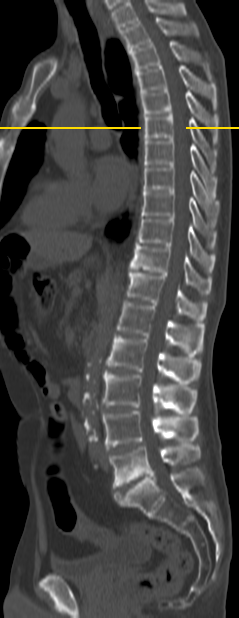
The yellow line on this side view shows where the following axial slice lies.
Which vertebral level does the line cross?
The line crosses the T6 vertebral body.
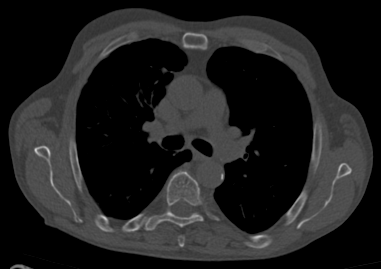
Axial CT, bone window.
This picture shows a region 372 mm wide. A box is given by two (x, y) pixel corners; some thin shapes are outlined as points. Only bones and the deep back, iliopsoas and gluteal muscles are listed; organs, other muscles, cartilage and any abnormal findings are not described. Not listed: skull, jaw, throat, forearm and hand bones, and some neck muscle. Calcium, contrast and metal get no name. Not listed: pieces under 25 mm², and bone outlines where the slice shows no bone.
[{"structure": "part of T5", "location": "(178, 234)-(183, 246)"}, {"structure": "T6 vertebra", "location": "(166, 171)-(200, 206) and (144, 210)-(203, 229)"}, {"structure": "left 3rd rib", "location": "(271, 51)-(282, 61)"}, {"structure": "left 4th rib", "location": "(311, 123)-(320, 172)"}, {"structure": "left 5th rib", "location": "(286, 193)-(305, 224)"}, {"structure": "left 6th rib", "location": "(244, 236)-(270, 247)"}, {"structure": "right 3rd rib", "location": "(100, 37)-(128, 58)"}, {"structure": "right 4th rib", "location": "(71, 139)-(82, 192)"}, {"structure": "right 5th rib", "location": "(97, 216)-(113, 232)"}, {"structure": "right 6th rib", "location": "(123, 213)-(147, 230)"}, {"structure": "sternum", "location": "(182, 32)-(207, 49)"}, {"structure": "left scapula", "location": "outline (341, 163) (347, 164) (351, 171) (339, 178) (334, 183) (332, 195) (327, 204) (314, 216) (297, 227) (302, 220) (310, 217) (322, 208) (330, 194) (332, 182) (338, 166)"}, {"structure": "right scapula", "location": "outline (38, 146) (46, 146) (50, 150) (53, 183) (70, 202) (81, 221) (75, 220) (71, 207) (53, 188) (47, 161) (34, 151)"}, {"structure": "left deep back muscles", "location": "(188, 225)-(225, 247)"}, {"structure": "right deep back muscles", "location": "(144, 223)-(176, 244)"}]